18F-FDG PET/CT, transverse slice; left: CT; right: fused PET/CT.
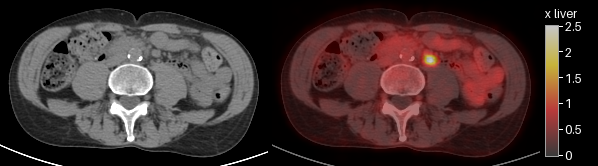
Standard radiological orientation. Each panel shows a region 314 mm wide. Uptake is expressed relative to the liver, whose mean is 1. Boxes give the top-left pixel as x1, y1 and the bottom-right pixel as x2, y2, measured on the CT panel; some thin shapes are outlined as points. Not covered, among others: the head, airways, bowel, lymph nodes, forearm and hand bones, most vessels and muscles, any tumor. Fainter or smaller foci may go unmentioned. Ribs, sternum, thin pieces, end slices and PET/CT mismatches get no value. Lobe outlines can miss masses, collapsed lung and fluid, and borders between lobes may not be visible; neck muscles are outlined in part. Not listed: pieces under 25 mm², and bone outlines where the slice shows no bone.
The slice passes through the abdomen.
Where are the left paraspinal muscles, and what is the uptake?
At x1=137 y1=114 x2=183 y2=145; about 0.3 x liver.
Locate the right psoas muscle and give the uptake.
At x1=73 y1=62 x2=107 y2=98; about 0.3 x liver.
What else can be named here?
Aorta: x1=128 y1=48 x2=142 y2=59
IVC: x1=111 y1=53 x2=126 y2=63
Right paraspinal muscles: x1=77 y1=110 x2=123 y2=143; about 0.3 x liver
Left psoas muscle: x1=154 y1=64 x2=184 y2=104; about 0.3 x liver
Vertebra: x1=109 y1=64 x2=152 y2=95 and outline 113,104 126,110 145,106 146,112 140,114 133,122 132,140 127,138 123,119 111,112; about 0.6 x liver
There is increased uptake outside the named organs at x1=154 y1=57 x2=161 y2=62 (peak above the display maximum of 2.5 x liver).